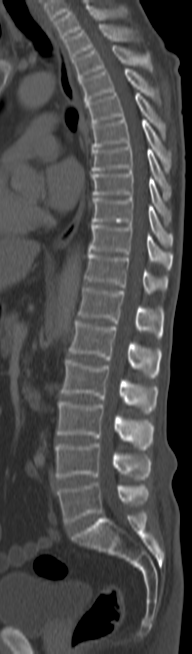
CT, curved sagittal reformat along the spine, bone window.
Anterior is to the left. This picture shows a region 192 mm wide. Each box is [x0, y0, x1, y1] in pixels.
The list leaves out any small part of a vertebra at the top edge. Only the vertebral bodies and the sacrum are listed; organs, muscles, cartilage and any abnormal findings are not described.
C7: [45, 0, 65, 17] (only partly shown). T1 at [58, 15, 78, 34]. T2 at [66, 33, 90, 55]. T3 at [75, 53, 101, 74]. T4 at [82, 73, 113, 98]. T5 at [89, 96, 122, 120]. T6 at [94, 123, 129, 146]. The T7 vertebra is at [95, 147, 132, 170]. T8: [94, 174, 133, 194]. T9: [95, 201, 133, 221]. T10 at [92, 226, 132, 251]. T11: [86, 257, 129, 284]. T12 at [80, 288, 122, 319]. The L1 vertebra is at [71, 322, 115, 356]. L2 at [63, 361, 108, 395]. L3 at [58, 402, 102, 434]. L4: [58, 444, 99, 476]. The L5 vertebra is at [58, 483, 101, 521]. The sacrum and coccyx are at [70, 513, 164, 635].